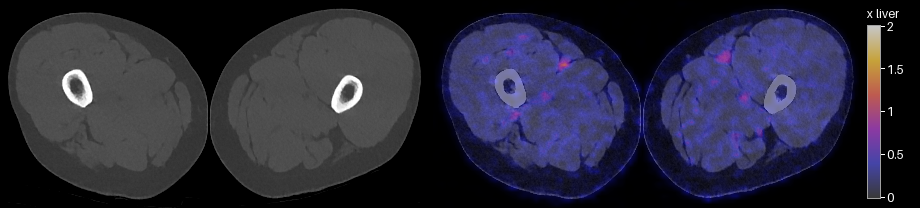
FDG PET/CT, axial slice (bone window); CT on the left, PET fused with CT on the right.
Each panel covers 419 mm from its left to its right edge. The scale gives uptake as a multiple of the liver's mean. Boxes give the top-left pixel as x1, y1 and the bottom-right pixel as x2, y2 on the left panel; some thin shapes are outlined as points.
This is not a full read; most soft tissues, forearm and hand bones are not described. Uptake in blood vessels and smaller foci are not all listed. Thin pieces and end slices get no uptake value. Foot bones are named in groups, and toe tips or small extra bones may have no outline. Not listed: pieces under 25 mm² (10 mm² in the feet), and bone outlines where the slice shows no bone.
Thighs.
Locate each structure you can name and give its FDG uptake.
The left femur is at x1=331 y1=73 x2=363 y2=114, mean uptake 0.2 times the liver's. Right femur, x1=61 y1=67 x2=92 y2=107, mean uptake 0.2 times the liver's.